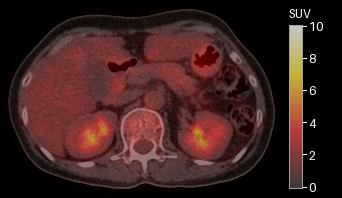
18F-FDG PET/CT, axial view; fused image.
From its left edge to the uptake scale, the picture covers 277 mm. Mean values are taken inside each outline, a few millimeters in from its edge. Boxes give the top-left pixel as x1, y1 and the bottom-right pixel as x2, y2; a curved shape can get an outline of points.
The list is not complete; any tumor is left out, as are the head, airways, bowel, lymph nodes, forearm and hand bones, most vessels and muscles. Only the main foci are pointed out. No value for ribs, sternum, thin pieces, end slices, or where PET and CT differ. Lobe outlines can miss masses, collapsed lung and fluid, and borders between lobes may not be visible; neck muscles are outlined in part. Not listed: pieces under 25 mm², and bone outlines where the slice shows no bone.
Abdomen.
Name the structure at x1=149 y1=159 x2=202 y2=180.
Left deep back muscles, SUVmean about 0.6.
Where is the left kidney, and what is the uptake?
At x1=178 y1=111 x2=233 y2=158; SUVmean about 2.9.
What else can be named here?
Left ribs: x1=231 y1=53 x2=240 y2=61 and x1=249 y1=75 x2=256 y2=84 and x1=257 y1=110 x2=262 y2=124 and x1=234 y1=148 x2=245 y2=161 and x1=195 y1=161 x2=213 y2=164
Portal and splenic vein: x1=167 y1=82 x2=182 y2=95
Liver: x1=29 y1=38 x2=128 y2=155 and x1=143 y1=31 x2=210 y2=60; SUVmean about 1.8
Right deep back muscles: x1=95 y1=162 x2=139 y2=180; SUVmean about 0.8
Gallbladder: x1=103 y1=73 x2=108 y2=80
Aorta: x1=144 y1=90 x2=163 y2=107; SUVmean about 1.7
Right ribs: x1=23 y1=73 x2=31 y2=84 and x1=23 y1=107 x2=26 y2=123 and x1=41 y1=147 x2=53 y2=160 and x1=78 y1=162 x2=93 y2=166
Pancreas: x1=127 y1=62 x2=196 y2=94; SUVmean about 2.0
Inferior vena cava: x1=111 y1=90 x2=136 y2=104; SUVmean about 1.3
Right kidney: x1=64 y1=110 x2=116 y2=158; SUVmean about 3.2
Vertebra: x1=112 y1=109 x2=175 y2=171; SUVmean about 2.2
Stomach: x1=189 y1=44 x2=222 y2=75; SUVmean about 2.4
Increased uptake in or close to the left kidney lies at x1=193 y1=126 x2=209 y2=148; peak SUV 6.8 in this picture. On PET there is increased uptake at x1=83 y1=121 x2=107 y2=146, in or next to the right kidney (peak SUV 6.0 in this picture).